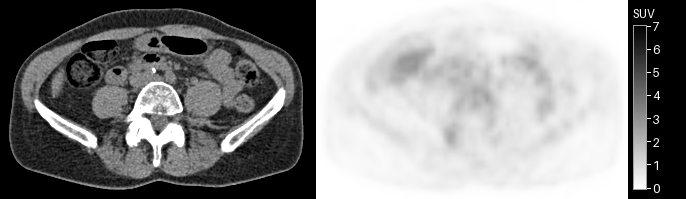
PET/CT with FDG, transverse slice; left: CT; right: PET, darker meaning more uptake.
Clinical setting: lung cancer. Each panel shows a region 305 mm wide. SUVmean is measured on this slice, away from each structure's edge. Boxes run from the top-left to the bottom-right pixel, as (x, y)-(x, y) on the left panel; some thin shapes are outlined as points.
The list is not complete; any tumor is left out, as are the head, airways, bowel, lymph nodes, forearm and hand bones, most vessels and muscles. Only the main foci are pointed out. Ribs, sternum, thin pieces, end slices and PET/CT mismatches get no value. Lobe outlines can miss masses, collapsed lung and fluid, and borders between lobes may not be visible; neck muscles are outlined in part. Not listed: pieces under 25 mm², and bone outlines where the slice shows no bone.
Lower abdomen, at the iliac crests.
Structures:
Liver: (51, 71)-(63, 95)
Stomach: (165, 33)-(207, 55) and (144, 36)-(160, 47); SUVmean about 0.3
Left common iliac artery: (165, 71)-(177, 82)
Right common iliac artery: (145, 68)-(155, 75)
Left common iliac vein: (147, 74)-(163, 81)
Right common iliac vein: (130, 76)-(143, 88)
Left deep back muscles: (165, 139)-(217, 175); SUVmean about 0.7
Right deep back muscles: (99, 134)-(150, 176); SUVmean about 0.6
Left psoas: (185, 82)-(220, 116); SUVmean about 0.7
Right psoas: (91, 85)-(127, 116); SUVmean about 0.8
Left ilium: outline (282, 86) (284, 99) (281, 107) (256, 125) (230, 152) (222, 152) (222, 140) (257, 116); SUVmean about 0.9
Right ilium: outline (34, 99) (71, 125) (90, 132) (97, 139) (97, 145) (88, 147) (51, 125) (39, 113); SUVmean about 0.9
Vertebra: (127, 82)-(181, 165); SUVmean about 1.8